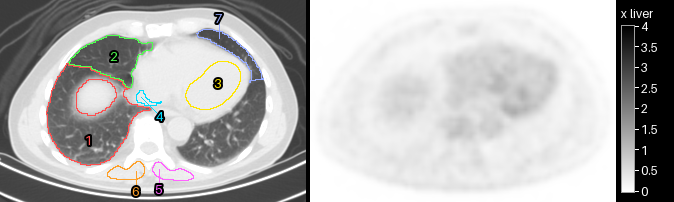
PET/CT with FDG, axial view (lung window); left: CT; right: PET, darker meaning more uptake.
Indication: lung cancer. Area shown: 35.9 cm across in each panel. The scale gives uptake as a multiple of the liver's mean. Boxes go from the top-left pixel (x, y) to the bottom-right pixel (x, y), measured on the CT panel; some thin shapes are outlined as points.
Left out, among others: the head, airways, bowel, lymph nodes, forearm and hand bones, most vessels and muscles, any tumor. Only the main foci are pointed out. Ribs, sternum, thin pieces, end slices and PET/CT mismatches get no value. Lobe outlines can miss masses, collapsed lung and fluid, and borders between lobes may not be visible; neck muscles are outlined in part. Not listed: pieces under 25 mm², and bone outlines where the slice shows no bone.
Lower chest and upper abdomen.
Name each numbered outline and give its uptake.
1: right lower lobe, mean uptake 0.3 times the liver's
2: right middle lobe, mean uptake 0.2 times the liver's
3: left ventricle, mean uptake 0.8 times the liver's
4: inferior vena cava
5: left deep back muscles, mean uptake 0.3 times the liver's
6: right deep back muscles, mean uptake 0.3 times the liver's
7: left upper lobe
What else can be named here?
Liver: (84, 85) to (105, 103)
Left lower lobe: (176, 80) to (265, 166); mean uptake 0.3 times the liver's
Myocardium: outline (221, 54) (234, 57) (245, 66) (245, 88) (235, 103) (224, 112) (212, 118) (199, 118) (192, 113) (190, 107) (210, 110) (222, 105) (240, 84) (239, 67) (228, 60) (213, 62) (188, 84) (184, 95) (180, 89) (180, 81) (202, 61)
Right atrium: (136, 57) to (177, 101); mean uptake 0.7 times the liver's
Right ventricle: (156, 42) to (220, 83); mean uptake 0.7 times the liver's
Aorta: (168, 117) to (191, 141); mean uptake 0.7 times the liver's
Sternum: (145, 24) to (171, 37)
Vertebrae (parts of two levels): (124, 117) to (174, 167) and (146, 162) to (152, 168); mean uptake 0.8 times the liver's
Right ribs: (59, 46) to (78, 68) and (45, 81) to (51, 99) and (40, 107) to (45, 124) and (42, 132) to (49, 144) and (53, 152) to (66, 164) and (88, 164) to (110, 173)
Left ribs: (233, 36) to (252, 53) and (262, 70) to (270, 86) and (266, 97) to (271, 112) and (259, 121) to (266, 136) and (232, 148) to (251, 163) and (180, 162) to (210, 173)